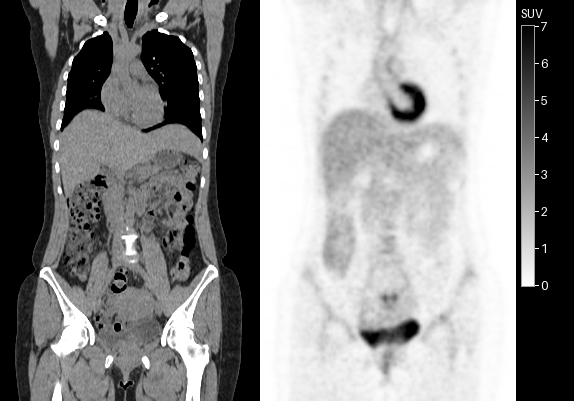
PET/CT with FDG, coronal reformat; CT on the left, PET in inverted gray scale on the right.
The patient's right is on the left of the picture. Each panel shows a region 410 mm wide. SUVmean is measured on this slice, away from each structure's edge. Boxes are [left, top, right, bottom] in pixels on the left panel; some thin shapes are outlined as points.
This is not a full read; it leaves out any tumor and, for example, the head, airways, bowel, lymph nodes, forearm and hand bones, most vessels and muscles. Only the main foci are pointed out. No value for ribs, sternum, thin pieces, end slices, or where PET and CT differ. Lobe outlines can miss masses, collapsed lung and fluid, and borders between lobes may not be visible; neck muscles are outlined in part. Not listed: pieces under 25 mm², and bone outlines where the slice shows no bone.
The plane lies in the middle of the trunk.
Urinary bladder [99, 317, 159, 344]: peak above SUV 7, the top of the scale. The liver is at [60, 111, 187, 196], SUVmean 2.2. The left lower lobe is at outline 188,90 196,90 198,92 201,140 188,126 181,123 166,123 146,132 145,129 162,124 166,119 165,112 174,106 181,94, SUVmean 0.5. The right lower lobe is at [61, 118, 71, 126]. The right middle lobe is at [63, 79, 104, 119], SUVmean 0.4. Left upper lobe, [141, 30, 196, 108], SUVmean 0.4. Right upper lobe, [67, 32, 111, 85], SUVmean 0.4. The pancreas is at [137, 165, 160, 181] and [108, 180, 122, 196], SUVmean 2.0. Spleen, [185, 131, 200, 158], SUVmean 1.7. Stomach, [152, 148, 181, 168], SUVmean 1.1. Left thyroid lobe: [136, 0, 145, 20]. Right thyroid lobe at [119, 0, 125, 20]. The myocardium is at outline 142,84 150,84 156,88 164,101 163,117 156,125 138,125 132,117 130,103 132,103 137,117 143,122 151,122 159,113 157,97 148,89 143,89 141,87, SUVmean 5.4. Right atrium [100, 77, 128, 117]: SUVmean 1.3. Left ventricle [129, 88, 158, 121]: SUVmean 4.3. Aorta [115, 45, 140, 91] and [124, 191, 134, 226]: SUVmean 1.6. Left iliac artery at [138, 264, 150, 288]. The right iliac artery is at [104, 266, 116, 288] and [96, 290, 102, 301]. The left iliac vein is at [126, 262, 139, 273] and [154, 302, 161, 316]. Right iliac vein, [112, 249, 119, 265] and [93, 302, 100, 312], SUVmean 1.3. The inferior vena cava is at [118, 212, 122, 222] and [115, 236, 121, 243]. Pulmonary artery, [129, 60, 142, 76], SUVmean 1.6. Left gluteus medius [206, 279, 218, 338]: SUVmean 0.5. The right gluteus medius is at [32, 283, 48, 338], SUVmean 0.5. Left gluteus minimus [193, 290, 206, 340]: SUVmean 0.7. The right gluteus minimus is at [48, 287, 60, 329], SUVmean 0.6. The left iliopsoas is at outline 144,236 156,242 164,260 165,276 167,277 169,289 184,287 195,275 203,270 203,276 196,288 170,314 165,312 149,284 143,258 142,238, SUVmean 0.6. The right iliopsoas is at [57, 253, 107, 314] and [65, 358, 69, 368], SUVmean 0.6. Left ilium and acetabulum, outline 209,264 212,264 217,270 217,276 206,283 196,298 191,315 193,327 189,329 175,327 168,331 165,334 165,344 162,346 161,335 166,322 171,318 172,313 197,288, SUVmean 1.4. The left inferior pubic (ischiopubic) ramus is at [141, 356, 148, 368]. Right ilium and acetabulum, outline 44,266 50,268 65,297 84,315 92,326 92,344 90,344 90,335 85,333 83,329 80,327 66,327 63,323 65,317 56,292 48,281 43,276 40,276 40,270, SUVmean 1.3. The right inferior pubic (ischiopubic) ramus is at [105, 356, 112, 366]. Left clavicle at [156, 13, 166, 21]. The right clavicle is at [94, 15, 105, 25]. Left femur, [167, 326, 207, 400], SUVmean 0.8. The right femur is at [51, 324, 87, 357] and [52, 382, 61, 400], SUVmean 0.8. Vertebra at [123, 234, 136, 254]. Right ribs at [91, 30, 102, 36] and [79, 41, 83, 50] and [69, 56, 72, 65] and [63, 71, 67, 80] and [62, 86, 65, 95] and [60, 101, 64, 110] and [56, 120, 61, 128] and [54, 141, 58, 151] and [55, 163, 58, 171] and [58, 186, 61, 192]. Left ribs at [158, 28, 168, 35] and [179, 36, 184, 42] and [191, 49, 196, 55] and [196, 62, 200, 68] and [197, 75, 201, 83] and [199, 92, 203, 100] and [201, 109, 203, 117] and [201, 127, 205, 138] and [204, 148, 206, 156] and [201, 176, 203, 186].